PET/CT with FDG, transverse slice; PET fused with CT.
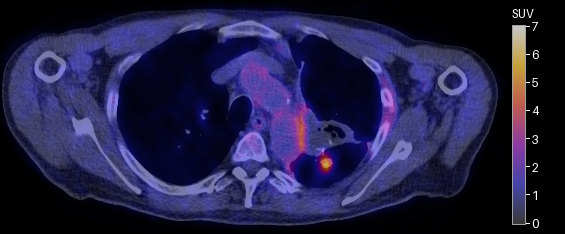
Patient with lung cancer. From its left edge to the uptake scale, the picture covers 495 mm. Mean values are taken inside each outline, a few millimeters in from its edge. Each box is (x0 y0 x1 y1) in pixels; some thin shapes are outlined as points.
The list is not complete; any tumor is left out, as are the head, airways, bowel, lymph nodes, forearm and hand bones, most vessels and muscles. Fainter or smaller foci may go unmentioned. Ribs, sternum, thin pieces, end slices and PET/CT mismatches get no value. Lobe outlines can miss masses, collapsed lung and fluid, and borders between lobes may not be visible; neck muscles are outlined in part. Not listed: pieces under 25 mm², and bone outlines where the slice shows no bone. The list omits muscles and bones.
Chest.
Anatomy and uptake:
- Left lower lobe: (295 138 371 186); SUVmean 0.8
- Left upper lobe: (292 36 380 139); SUVmean 0.5
- Right upper lobe: (118 31 254 184); SUVmean 0.5
- Aorta: (240 65 300 161); SUVmean 1.7
Focal uptake in the left lung field, in or next to the left lower lobe, at (319 153 332 172): peak SUV 5.8 in this picture. There is a focus of increased uptake in the chest, left of the midline, next to the aorta (peak SUV 4.5 in this picture), at (298 108 306 149).